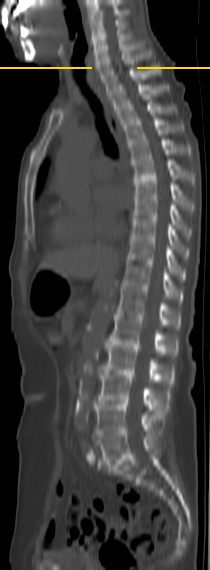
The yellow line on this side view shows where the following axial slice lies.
Level: C7.
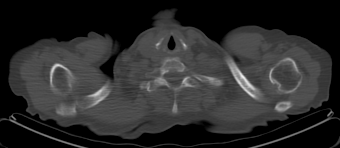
CT, axial slice, bone window.
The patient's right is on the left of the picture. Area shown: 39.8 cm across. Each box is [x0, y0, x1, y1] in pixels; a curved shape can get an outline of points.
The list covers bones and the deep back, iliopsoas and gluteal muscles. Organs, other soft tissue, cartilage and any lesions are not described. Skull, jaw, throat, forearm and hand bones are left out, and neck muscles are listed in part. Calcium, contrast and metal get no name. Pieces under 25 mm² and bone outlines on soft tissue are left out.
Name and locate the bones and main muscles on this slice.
[{"structure": "C7 vertebra", "location": "outline 173,58 178,59 186,68 191,68 185,71 186,76 184,77 182,71 165,72 163,77 169,86 160,84 151,76 145,76 146,73 158,69 167,59 and [173, 84, 183, 91]"}, {"structure": "part of T1", "location": "[182, 77, 200, 87] and [146, 80, 159, 91] and [172, 102, 176, 112]"}, {"structure": "left 1st rib", "location": "[192, 73, 221, 85]"}, {"structure": "left clavicle", "location": "outline 229,61 251,84 262,91 262,98 255,98 243,89 235,78"}, {"structure": "right clavicle", "location": "[76, 86, 108, 107]"}, {"structure": "left humerus", "location": "[269, 57, 301, 93]"}, {"structure": "right humerus", "location": "[50, 63, 76, 97]"}, {"structure": "left scapula", "location": "[276, 100, 291, 111]"}, {"structure": "right scapula", "location": "[57, 97, 76, 114]"}, {"structure": "left deep back muscles", "location": "[180, 90, 200, 110]"}, {"structure": "right deep back muscles", "location": "[150, 89, 169, 108]"}]